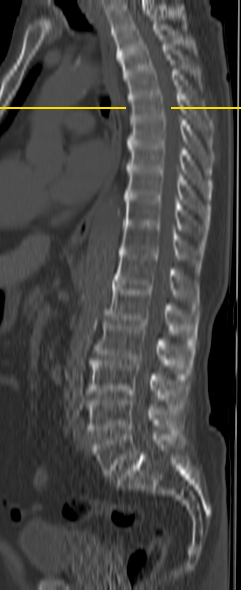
Sagittal CT along the spine; the yellow line, broken over the vertebra, marks the level of the next picture.
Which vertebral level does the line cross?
The slice is at T6.
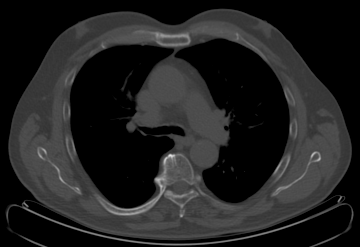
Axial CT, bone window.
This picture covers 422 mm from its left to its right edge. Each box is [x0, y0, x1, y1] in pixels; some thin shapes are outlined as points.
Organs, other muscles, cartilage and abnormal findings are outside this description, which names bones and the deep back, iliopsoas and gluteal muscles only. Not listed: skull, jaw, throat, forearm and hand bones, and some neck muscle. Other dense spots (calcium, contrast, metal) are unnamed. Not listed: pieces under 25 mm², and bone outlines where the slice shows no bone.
| Structure | Location |
|---|---|
| part of T5 | [179, 207, 183, 216] |
| T6 vertebra | [162, 153, 193, 184] and [164, 191, 197, 206] |
| left 3rd rib | [240, 39, 266, 60] |
| left 4th rib | [285, 89, 294, 105] |
| left 5th rib | [290, 121, 296, 138] |
| left 6th rib | [273, 156, 289, 182] and [197, 175, 200, 181] |
| left 7th rib | [196, 181, 207, 197] |
| right 4th rib | [65, 70, 74, 85] |
| right 5th rib | [63, 103, 69, 120] |
| right 6th rib | [66, 137, 75, 161] |
| right 7th rib | outline 156,179 163,183 165,188 155,203 143,212 132,215 114,214 99,201 98,197 121,209 141,206 159,192 |
| sternum | [156, 33, 190, 46] |
| left scapula | outline 315,151 319,153 320,159 312,162 301,178 273,195 277,188 291,183 305,171 310,156 |
| right scapula | outline 39,147 46,151 50,161 58,168 62,179 69,185 77,187 80,193 60,180 55,167 38,155 37,149 |
| left deep back muscles | [187, 200, 214, 218] |
| right deep back muscles | [150, 201, 176, 219] |